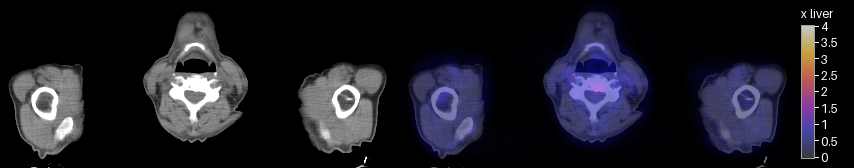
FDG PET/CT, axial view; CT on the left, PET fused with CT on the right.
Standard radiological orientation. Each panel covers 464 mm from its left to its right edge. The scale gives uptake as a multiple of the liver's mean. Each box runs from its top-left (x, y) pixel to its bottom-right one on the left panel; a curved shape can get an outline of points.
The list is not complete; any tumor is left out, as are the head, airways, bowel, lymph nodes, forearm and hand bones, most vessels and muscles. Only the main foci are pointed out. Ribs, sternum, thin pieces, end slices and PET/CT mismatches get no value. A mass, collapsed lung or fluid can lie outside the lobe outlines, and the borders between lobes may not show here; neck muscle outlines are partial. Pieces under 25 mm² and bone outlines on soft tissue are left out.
Middle of the neck.
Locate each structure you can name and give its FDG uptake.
Outlined structures:
- Left humerus: (333, 84) to (359, 117); about 0.5 x liver
- Right humerus: (31, 86) to (57, 119); about 0.5 x liver
- Right scapula: (58, 119) to (71, 136)
- Cervical vertebra: (170, 77) to (219, 122)